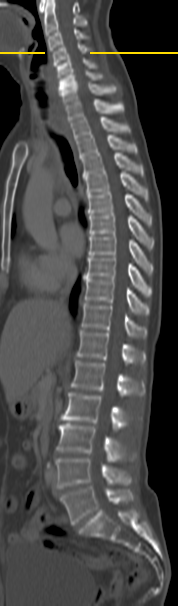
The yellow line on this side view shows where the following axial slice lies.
Level: C4.
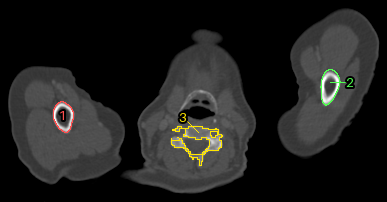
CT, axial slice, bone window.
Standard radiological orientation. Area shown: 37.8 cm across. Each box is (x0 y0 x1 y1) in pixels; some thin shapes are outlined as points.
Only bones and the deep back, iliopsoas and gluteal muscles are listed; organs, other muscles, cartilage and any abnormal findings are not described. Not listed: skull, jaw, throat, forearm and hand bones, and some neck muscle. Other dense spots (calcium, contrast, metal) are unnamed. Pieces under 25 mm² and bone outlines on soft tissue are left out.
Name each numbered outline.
1: right humerus
2: left humerus
3: C4